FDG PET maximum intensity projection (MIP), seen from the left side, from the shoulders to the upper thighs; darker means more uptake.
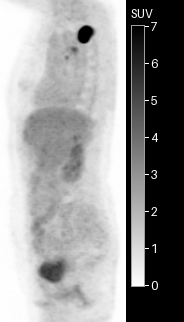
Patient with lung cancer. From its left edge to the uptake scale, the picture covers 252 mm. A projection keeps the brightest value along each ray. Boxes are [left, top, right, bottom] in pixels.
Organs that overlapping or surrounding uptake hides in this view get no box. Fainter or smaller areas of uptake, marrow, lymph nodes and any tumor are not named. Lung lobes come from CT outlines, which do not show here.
| Structure | Location | Uptake |
|---|---|---|
| heart | [29, 71, 73, 112] | peak SUV 2.9 in this picture |
| liver | [19, 104, 91, 175] | projected value about SUV 2.9 |
| urinary bladder | [37, 258, 66, 285] | peak SUV 5.6 in this picture |
| kidney region | [59, 131, 84, 184] | peak SUV 4.3 in this picture |
There is a focus of increased uptake at the level of the chest (peak over SUV 7, where the scale ends), at [76, 25, 93, 42].